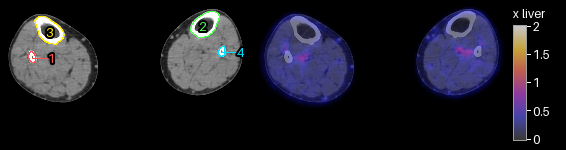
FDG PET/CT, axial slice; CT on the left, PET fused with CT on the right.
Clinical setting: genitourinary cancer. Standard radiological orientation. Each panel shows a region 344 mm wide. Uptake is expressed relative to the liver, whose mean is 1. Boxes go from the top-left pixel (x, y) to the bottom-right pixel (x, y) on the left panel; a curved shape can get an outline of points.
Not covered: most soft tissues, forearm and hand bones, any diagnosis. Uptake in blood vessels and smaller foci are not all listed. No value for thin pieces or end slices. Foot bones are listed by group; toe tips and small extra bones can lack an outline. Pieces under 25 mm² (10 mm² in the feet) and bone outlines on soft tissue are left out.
Lower legs.
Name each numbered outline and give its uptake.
1: right fibula
2: left tibia, about 0.1 x liver
3: right tibia, about 0.1 x liver
4: left fibula